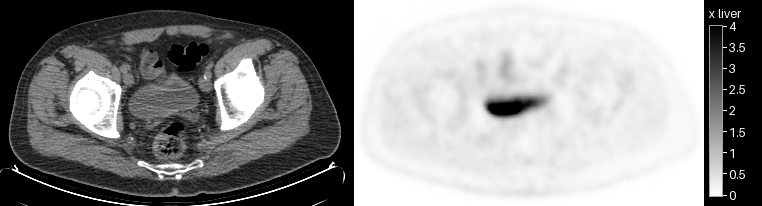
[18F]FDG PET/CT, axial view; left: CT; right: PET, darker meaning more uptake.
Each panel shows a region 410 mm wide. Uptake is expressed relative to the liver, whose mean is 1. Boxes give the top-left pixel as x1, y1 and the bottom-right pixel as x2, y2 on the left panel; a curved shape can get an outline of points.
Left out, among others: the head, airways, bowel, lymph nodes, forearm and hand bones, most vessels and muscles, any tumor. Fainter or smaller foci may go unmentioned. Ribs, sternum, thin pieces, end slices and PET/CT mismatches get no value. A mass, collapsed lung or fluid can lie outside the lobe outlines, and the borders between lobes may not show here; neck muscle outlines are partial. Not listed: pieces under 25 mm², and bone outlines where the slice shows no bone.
Pelvis.
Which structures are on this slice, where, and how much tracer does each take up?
Urinary bladder, x1=130 y1=79 x2=197 y2=116, peak above 4 times the liver's mean, the top of the scale. The left external iliac or femoral artery is at x1=204 y1=71 x2=210 y2=79. The right external iliac or femoral artery is at x1=120 y1=65 x2=128 y2=73. Left external iliac or femoral vein at x1=199 y1=79 x2=210 y2=91. Right external iliac or femoral vein at x1=123 y1=73 x2=133 y2=86. Left gluteus maximus, outline 304,109 307,114 306,130 289,145 260,155 222,174 215,175 207,171 210,161 233,143 274,126, mean uptake 0.3 times the liver's. Right gluteus maximus, x1=30 y1=123 x2=141 y2=176, mean uptake 0.4 times the liver's. Left gluteus medius, x1=267 y1=63 x2=305 y2=121, mean uptake 0.3 times the liver's. Right gluteus medius, x1=29 y1=72 x2=58 y2=124, mean uptake 0.4 times the liver's. Left gluteus minimus x1=255 y1=61 x2=277 y2=117: mean uptake 0.5 times the liver's. Right gluteus minimus: outline 62,83 66,90 69,111 76,123 66,116 57,98 57,91. The left iliopsoas is at x1=215 y1=42 x2=264 y2=74, mean uptake 0.3 times the liver's. The right iliopsoas is at x1=74 y1=50 x2=119 y2=81, mean uptake 0.4 times the liver's. Left ilium and acetabulum, x1=215 y1=59 x2=263 y2=129, mean uptake 0.3 times the liver's. Right ilium and acetabulum x1=70 y1=71 x2=120 y2=137: mean uptake 0.4 times the liver's. Sacrum at x1=138 y1=160 x2=202 y2=178. Right femur: x1=79 y1=93 x2=95 y2=110.
Increased uptake in or close to the urinary bladder lies at x1=131 y1=97 x2=188 y2=117; peak above 4 times the liver's mean, the top of the scale.